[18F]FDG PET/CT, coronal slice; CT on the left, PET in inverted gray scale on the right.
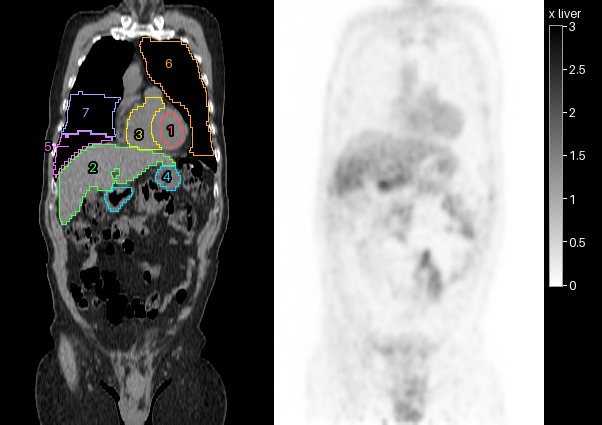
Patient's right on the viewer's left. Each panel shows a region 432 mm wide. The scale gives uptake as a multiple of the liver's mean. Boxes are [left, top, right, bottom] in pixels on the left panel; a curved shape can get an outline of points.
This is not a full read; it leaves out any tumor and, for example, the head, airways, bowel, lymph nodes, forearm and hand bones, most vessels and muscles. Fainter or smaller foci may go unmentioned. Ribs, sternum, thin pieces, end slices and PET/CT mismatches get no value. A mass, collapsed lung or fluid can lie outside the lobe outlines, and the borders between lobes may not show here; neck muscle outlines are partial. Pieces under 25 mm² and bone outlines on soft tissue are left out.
The plane lies in the front part of the trunk.
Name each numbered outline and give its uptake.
1: left ventricle, mean uptake 0.7 times the liver's
2: liver, mean uptake on this slice 1.0 times the whole liver's mean
3: right ventricle, mean uptake 0.8 times the liver's
4: stomach, mean uptake 0.6 times the liver's
5: right lower lobe, mean uptake 0.4 times the liver's
6: left upper lobe, mean uptake 0.2 times the liver's
7: right middle lobe, mean uptake 0.2 times the liver's
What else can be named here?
Gallbladder: [86, 187, 98, 199]
Left lower lobe: [198, 156, 216, 171]
Right upper lobe: [72, 37, 132, 96]; mean uptake 0.2 times the liver's
Myocardium: outline 165,106 169,106 170,109 178,109 188,125 187,140 180,149 162,149 160,144 154,140 152,122 156,112 164,109; mean uptake 0.7 times the liver's
Right atrium: [115, 100, 127, 140]
Aorta: [123, 66, 141, 93]; mean uptake 0.6 times the liver's
Portal and splenic vein: [115, 169, 118, 171]
Pulmonary artery: [145, 87, 161, 96]
Left clavicle: [154, 19, 162, 30]
Right clavicle: [121, 19, 131, 27]
Sternum: [126, 25, 158, 36]
Right ribs: [93, 37, 99, 43] and [78, 56, 83, 65] and [69, 78, 74, 86] and [63, 100, 67, 108] and [59, 122, 63, 130] and [52, 144, 55, 155] and [52, 178, 55, 190]
Left ribs: [168, 31, 172, 36] and [181, 37, 187, 43] and [195, 56, 200, 61] and [202, 75, 207, 83] and [208, 103, 212, 111] and [209, 125, 213, 133] and [214, 150, 219, 161] and [214, 184, 217, 196]